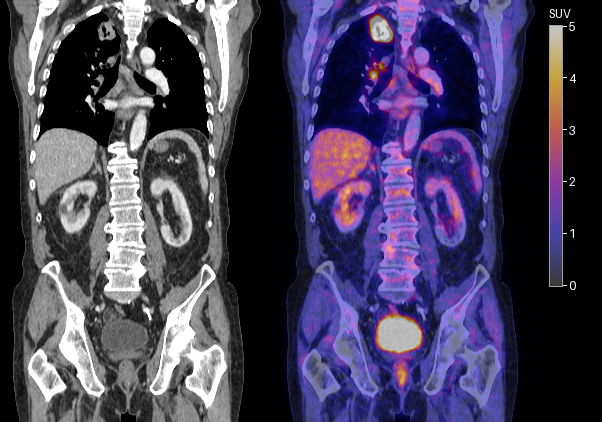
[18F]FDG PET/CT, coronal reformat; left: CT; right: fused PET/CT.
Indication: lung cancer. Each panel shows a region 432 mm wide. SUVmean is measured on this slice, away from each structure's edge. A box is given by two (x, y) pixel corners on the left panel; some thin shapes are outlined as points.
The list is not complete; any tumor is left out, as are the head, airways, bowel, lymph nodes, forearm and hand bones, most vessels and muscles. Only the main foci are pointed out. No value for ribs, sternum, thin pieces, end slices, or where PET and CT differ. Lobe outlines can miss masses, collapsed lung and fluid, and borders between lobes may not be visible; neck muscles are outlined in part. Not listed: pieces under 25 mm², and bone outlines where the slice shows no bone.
The plane lies in the middle of the trunk.
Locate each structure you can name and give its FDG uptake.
Outlined structures:
Right adrenal gland: (92, 161)-(101, 175)
Urinary bladder: (101, 321)-(146, 353); peak above SUV 5, the top of the scale
Left kidney: (150, 178)-(191, 247); SUVmean 1.7, below the liver
Right kidney: (59, 182)-(95, 232); SUVmean 2.6, similar to the liver
Liver: (35, 129)-(95, 203); SUVmean 2.6
Left lower lobe: (147, 98)-(207, 138); SUVmean 0.5, well below the liver
Right lower lobe: (39, 83)-(112, 145); SUVmean 0.6, well below the liver
Right middle lobe: (45, 84)-(78, 98)
Left upper lobe: (147, 19)-(203, 102); SUVmean 0.5, well below the liver
Right upper lobe: (48, 13)-(119, 85); SUVmean 0.5, well below the liver
Spleen: outline (172, 129) (187, 133) (198, 146) (207, 182) (204, 192) (197, 158) (184, 140) (181, 138) (160, 138) (149, 147) (150, 141) (155, 135); SUVmean 1.8, below the liver
Stomach: (154, 141)-(168, 153)
Left atrium: (121, 99)-(131, 106)
Aorta: (129, 111)-(145, 149) and (140, 47)-(154, 65); SUVmean 1.6, below the liver
Left iliac vein: (141, 294)-(147, 301)
Portal and splenic vein: (174, 159)-(179, 162)
Pulmonary artery: (146, 69)-(168, 93); SUVmean 1.9, below the liver
Left gluteus medius: (206, 281)-(226, 338); SUVmean 1.3
Right gluteus medius: (28, 274)-(54, 353); SUVmean 1.1
Left gluteus minimus: (190, 294)-(209, 344); SUVmean 1.2
Right gluteus minimus: outline (60, 304) (64, 308) (64, 331) (53, 348) (40, 350) (42, 345) (51, 337); SUVmean 1.3
Left psoas: (143, 204)-(163, 286); SUVmean 1.1
Left iliopsoas: (161, 274)-(200, 312); SUVmean 1.1
Right psoas: (90, 204)-(107, 273); SUVmean 1.1
Right iliacus: (63, 279)-(87, 307); SUVmean 1.0
Left ilium, acetabulum and ischium: outline (204, 264) (211, 268) (215, 277) (201, 291) (190, 309) (189, 327) (194, 333) (190, 340) (178, 345) (178, 361) (170, 371) (165, 389) (155, 395) (150, 391) (149, 386) (159, 367) (168, 315) (172, 309) (181, 304) (197, 288); SUVmean 0.8
Right ilium, acetabulum and ischium: outline (51, 261) (56, 261) (58, 264) (58, 275) (64, 293) (67, 294) (67, 297) (77, 308) (81, 309) (83, 317) (82, 331) (93, 372) (98, 382) (103, 386) (103, 391) (98, 397) (86, 391) (77, 376) (77, 368) (65, 357) (65, 353) (61, 348) (60, 341) (65, 331) (66, 322) (65, 304) (55, 281) (48, 273) (41, 271) (43, 266); SUVmean 0.8
Sacrum: (119, 298)-(122, 301)
Left clavicle: (182, 0)-(193, 3)
Left femur: (174, 338)-(225, 406); SUVmean 0.6
Right femur: (28, 349)-(64, 400); SUVmean 0.6
Left humerus: (213, 0)-(235, 14); SUVmean 0.4
Right humerus: (38, 0)-(58, 3)
Left scapula: (208, 4)-(228, 110) and (196, 0)-(204, 10); SUVmean 0.9
Right scapula: outline (55, 2) (58, 3) (50, 14) (40, 19) (39, 27) (42, 37) (33, 69) (33, 93) (30, 95) (28, 91) (31, 70) (29, 45) (37, 22) (39, 4) (54, 4); SUVmean 1.0
Vertebrae (parts of 13 levels): (124, 0)-(144, 3) and (123, 2)-(143, 16) and (124, 17)-(140, 31) and (126, 32)-(138, 44) and (129, 45)-(133, 50) and (117, 143)-(123, 145) and (110, 144)-(115, 147) and (108, 148)-(136, 162) and (108, 165)-(138, 183) and (110, 186)-(139, 203) and (104, 206)-(142, 228) and (104, 227)-(144, 247) and (106, 246)-(142, 269) and (104, 268)-(144, 290); SUVmean 1.7
Right ribs: (116, 4)-(119, 7) and (86, 8)-(100, 16) and (63, 24)-(73, 33) and (53, 41)-(60, 50) and (47, 54)-(53, 63) and (43, 69)-(48, 80) and (40, 86)-(45, 97) and (37, 103)-(42, 117) and (34, 126)-(38, 140) and (30, 152)-(34, 162) and (30, 180)-(34, 190) and (37, 212)-(40, 220)
Left ribs: (168, 15)-(179, 25) and (188, 36)-(197, 44) and (199, 53)-(204, 61) and (204, 69)-(208, 78) and (204, 84)-(210, 97) and (206, 103)-(212, 113) and (207, 120)-(212, 134) and (209, 144)-(213, 157) and (209, 167)-(213, 175) and (209, 193)-(213, 202) and (208, 221)-(211, 226)
There is a focus of increased uptake in the right lung field, in or next to the right upper lobe (peak above SUV 5, the top of the scale), at (95, 15)-(117, 42). Focal uptake in the chest, right of the midline, next to the right upper lobe, at (95, 71)-(102, 78): peak above SUV 5, the top of the scale. Focal uptake in the chest, right of the midline, next to the right upper lobe, at (105, 64)-(107, 68): peak SUV 4.2 in this picture.